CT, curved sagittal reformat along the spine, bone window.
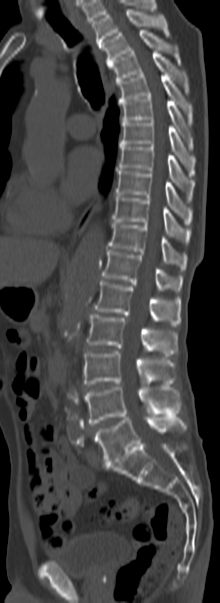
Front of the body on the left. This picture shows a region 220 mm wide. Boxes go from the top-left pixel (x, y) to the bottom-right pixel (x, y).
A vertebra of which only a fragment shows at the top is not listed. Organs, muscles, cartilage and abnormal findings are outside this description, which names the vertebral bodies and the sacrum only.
The vertebral bodies shown are:
T1: (83, 1) to (104, 17) (only partly shown)
T2: (93, 18) to (114, 39)
T3: (104, 36) to (127, 58)
T4: (113, 56) to (140, 77)
T5: (120, 77) to (148, 98)
T6: (123, 99) to (153, 119)
T7: (123, 123) to (153, 143)
T8: (121, 147) to (153, 170)
T9: (118, 171) to (151, 194)
T10: (114, 198) to (148, 221)
T11: (112, 225) to (146, 250)
T12: (105, 252) to (140, 280)
L1: (98, 282) to (131, 312)
L2: (88, 315) to (123, 344)
L3: (84, 352) to (120, 383)
L4: (85, 387) to (125, 422)
L5: (96, 419) to (136, 461)
Sacrum and coccyx: (107, 441) to (200, 587)